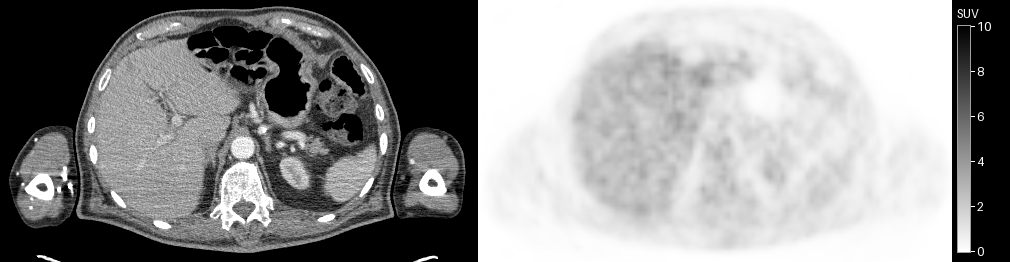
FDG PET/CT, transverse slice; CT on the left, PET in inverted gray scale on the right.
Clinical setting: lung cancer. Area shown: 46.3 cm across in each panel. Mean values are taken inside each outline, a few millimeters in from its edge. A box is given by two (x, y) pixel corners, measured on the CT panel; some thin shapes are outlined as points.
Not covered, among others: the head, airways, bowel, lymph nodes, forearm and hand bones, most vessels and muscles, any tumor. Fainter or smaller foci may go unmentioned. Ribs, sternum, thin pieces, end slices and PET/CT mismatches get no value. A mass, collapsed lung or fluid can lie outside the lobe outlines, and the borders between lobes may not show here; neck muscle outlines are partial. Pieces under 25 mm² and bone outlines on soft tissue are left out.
Abdomen.
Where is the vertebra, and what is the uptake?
At (222, 163)-(270, 228); SUVmean about 2.1.
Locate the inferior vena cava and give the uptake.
At (199, 129)-(224, 148); SUVmean about 2.4, similar to the liver.
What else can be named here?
Stomach: (257, 35)-(315, 126) and (203, 61)-(219, 70); SUVmean about 0.6, well below the liver
Right humerus: (26, 173)-(53, 200); SUVmean about 0.5
Left kidney: (279, 157)-(310, 188); SUVmean about 2.2, similar to the liver
Pancreas: (306, 138)-(326, 154)
Left ribs: (360, 64)-(373, 82) and (376, 104)-(382, 119) and (380, 134)-(386, 153) and (360, 178)-(373, 194) and (268, 200)-(272, 209) and (319, 214)-(333, 220)
Left humerus: (420, 169)-(445, 195); SUVmean about 0.4
Liver: (96, 40)-(239, 219); SUVmean about 2.5
Right deep back muscles: (182, 221)-(242, 242); SUVmean about 1.0
Portal and splenic vein: (283, 131)-(305, 142) and (157, 132)-(175, 143) and (171, 114)-(181, 126)
Aorta: (231, 137)-(253, 157); SUVmean about 2.4, similar to the liver
Right ribs: (99, 69)-(110, 90) and (88, 117)-(93, 131) and (89, 146)-(96, 162) and (111, 192)-(124, 207) and (210, 206)-(220, 217) and (154, 221)-(169, 228)
Left adrenal gland: (263, 137)-(272, 151)
Spleen: (323, 146)-(376, 200); SUVmean about 1.6, below the liver
Right adrenal gland: (203, 147)-(216, 168)
Left deep back muscles: (253, 214)-(315, 240); SUVmean about 1.2